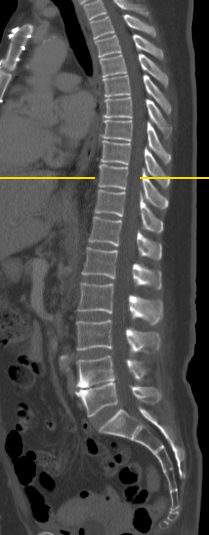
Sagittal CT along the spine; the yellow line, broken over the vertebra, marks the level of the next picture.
The line crosses the T10 vertebral body.
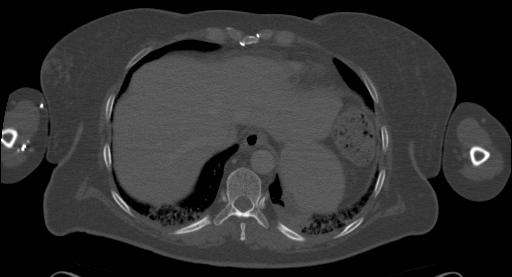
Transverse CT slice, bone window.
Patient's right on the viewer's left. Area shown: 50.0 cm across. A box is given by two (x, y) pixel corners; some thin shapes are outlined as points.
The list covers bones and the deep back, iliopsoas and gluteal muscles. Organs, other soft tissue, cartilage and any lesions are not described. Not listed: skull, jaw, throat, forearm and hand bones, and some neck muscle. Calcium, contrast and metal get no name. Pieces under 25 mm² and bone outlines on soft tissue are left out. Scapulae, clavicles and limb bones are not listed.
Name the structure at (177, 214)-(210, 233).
Right 10th rib.
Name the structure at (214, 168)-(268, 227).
T10 vertebra.
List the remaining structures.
Right 8th rib: (103, 145)-(111, 168)
Right deep back muscles: (194, 220)-(239, 241)
Right 7th rib: (106, 96)-(114, 119)
Right 9th rib: (112, 191)-(134, 216)
Left 8th rib: (374, 171)-(384, 196)
Left 10th rib: (277, 222)-(302, 239) and (260, 197)-(264, 208)
Left 6th rib: (363, 74)-(377, 102)
Right 6th rib: (126, 48)-(150, 68)
Left 9th rib: (332, 219)-(362, 238)
Left deep back muscles: (246, 222)-(287, 249)
Part of T9: (240, 222)-(245, 238)
Left 7th rib: (381, 126)-(387, 152)